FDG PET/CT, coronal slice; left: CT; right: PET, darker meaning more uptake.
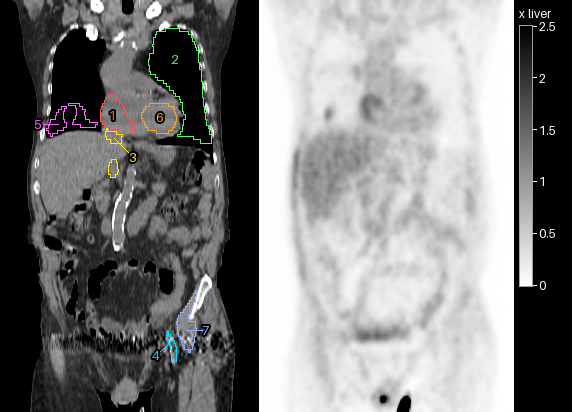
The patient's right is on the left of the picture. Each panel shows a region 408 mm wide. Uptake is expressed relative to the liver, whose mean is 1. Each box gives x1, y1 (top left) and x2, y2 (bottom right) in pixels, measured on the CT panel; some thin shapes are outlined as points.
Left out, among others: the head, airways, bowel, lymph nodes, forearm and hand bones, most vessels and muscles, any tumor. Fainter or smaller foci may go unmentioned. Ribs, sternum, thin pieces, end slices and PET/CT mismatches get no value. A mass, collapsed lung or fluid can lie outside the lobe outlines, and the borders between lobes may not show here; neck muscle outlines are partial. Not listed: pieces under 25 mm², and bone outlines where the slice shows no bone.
The plane lies in the middle of the trunk.
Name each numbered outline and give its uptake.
1: right atrium, mean uptake 1.0 times the liver's
2: left upper lobe, mean uptake 0.2 times the liver's
3: inferior vena cava, mean uptake 0.8 times the liver's
4: left external iliac or femoral artery
5: right lower lobe
6: left ventricle, mean uptake 0.7 times the liver's
7: left iliopsoas, mean uptake 0.4 times the liver's
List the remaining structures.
Liver: x1=39 y1=131 x2=126 y2=217; mean uptake on this slice 1.0 times the whole liver's mean
Left lower lobe: outline 168,137 192,137 193,140 199,140 200,144 211,144 211,152 206,152 205,149 202,149 201,146 196,146 195,143 157,143 157,140 167,140
Right middle lobe: x1=50 y1=81 x2=102 y2=121; mean uptake 0.2 times the liver's
Right upper lobe: x1=52 y1=28 x2=104 y2=83; mean uptake 0.2 times the liver's
Pancreas: x1=153 y1=181 x2=165 y2=196 and x1=96 y1=194 x2=108 y2=208
Spleen: x1=202 y1=162 x2=211 y2=189
Stomach: x1=148 y1=147 x2=175 y2=164; mean uptake 0.7 times the liver's
Left thyroid lobe: x1=125 y1=0 x2=143 y2=21
Right thyroid lobe: x1=110 y1=0 x2=125 y2=21
Myocardium: outline 161,97 173,97 181,109 181,127 178,133 174,133 173,136 153,136 152,133 147,133 147,131 155,131 156,134 168,134 175,127 177,115 174,106 169,105 168,102 156,102
Aorta: x1=101 y1=44 x2=134 y2=96 and x1=112 y1=169 x2=135 y2=246; mean uptake 0.7 times the liver's
Left femoral vein: x1=164 y1=346 x2=168 y2=355
Pulmonary artery: x1=130 y1=72 x2=154 y2=90; mean uptake 0.7 times the liver's
Left gluteus minimus: x1=202 y1=297 x2=211 y2=311
Left ilium: outline 205,275 211,281 211,286 204,293 200,308 196,308 191,317 200,284; mean uptake 0.5 times the liver's
Left clavicle: x1=147 y1=3 x2=159 y2=18
Right clavicle: x1=91 y1=0 x2=102 y2=11
Right ribs: x1=86 y1=25 x2=96 y2=40 and x1=70 y1=25 x2=77 y2=30 and x1=60 y1=34 x2=65 y2=40 and x1=51 y1=47 x2=55 y2=55 and x1=50 y1=62 x2=52 y2=71 and x1=48 y1=84 x2=51 y2=93 and x1=48 y1=106 x2=50 y2=114 and x1=40 y1=128 x2=44 y2=139 and x1=34 y1=159 x2=38 y2=168
Left ribs: x1=160 y1=22 x2=168 y2=30 and x1=178 y1=25 x2=184 y2=30 and x1=191 y1=31 x2=196 y2=36 and x1=198 y1=44 x2=202 y2=52 and x1=200 y1=62 x2=203 y2=68 and x1=203 y1=81 x2=206 y2=93 and x1=205 y1=103 x2=208 y2=114 and x1=210 y1=125 x2=213 y2=136 and x1=213 y1=153 x2=216 y2=161 and x1=215 y1=175 x2=218 y2=186
Focal uptake in the region below the hip bones, left of the midline, at x1=138 y1=396 x2=151 y2=411: peak over 2.5 x liver, where the scale ends. Focal uptake in the region below the hip bones, near the midline, at x1=121 y1=396 x2=127 y2=402: peak over 2.5 x liver, where the scale ends.